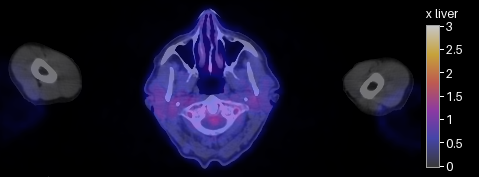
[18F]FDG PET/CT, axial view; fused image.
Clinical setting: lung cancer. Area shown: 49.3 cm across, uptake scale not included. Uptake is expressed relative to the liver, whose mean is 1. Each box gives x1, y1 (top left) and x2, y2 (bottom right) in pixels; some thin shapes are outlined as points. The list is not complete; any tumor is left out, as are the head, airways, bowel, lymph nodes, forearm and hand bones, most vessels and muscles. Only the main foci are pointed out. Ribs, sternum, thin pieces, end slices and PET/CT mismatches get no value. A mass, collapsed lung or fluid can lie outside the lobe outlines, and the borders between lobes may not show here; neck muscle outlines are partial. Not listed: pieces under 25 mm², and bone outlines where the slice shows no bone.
Level of the upper cervical spine.
On this slice:
Left humerus: x1=360 y1=73 x2=383 y2=98; mean uptake 0.0 times the liver's
Right humerus: x1=31 y1=58 x2=55 y2=82; mean uptake 0.0 times the liver's
Cervical vertebrae (parts of two levels): outline 211,95 219,100 245,105 247,109 223,131 205,134 178,113 and x1=207 y1=103 x2=217 y2=113; mean uptake 0.8 times the liver's